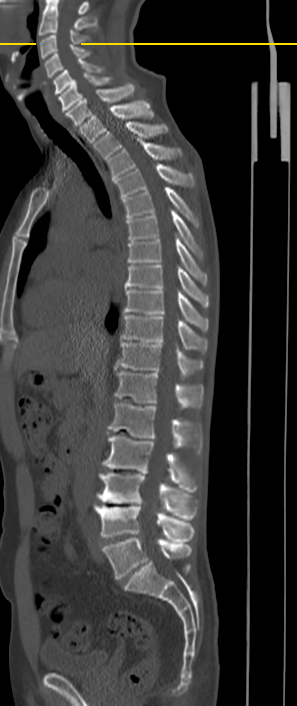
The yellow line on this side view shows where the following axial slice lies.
Level: C3.
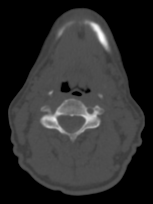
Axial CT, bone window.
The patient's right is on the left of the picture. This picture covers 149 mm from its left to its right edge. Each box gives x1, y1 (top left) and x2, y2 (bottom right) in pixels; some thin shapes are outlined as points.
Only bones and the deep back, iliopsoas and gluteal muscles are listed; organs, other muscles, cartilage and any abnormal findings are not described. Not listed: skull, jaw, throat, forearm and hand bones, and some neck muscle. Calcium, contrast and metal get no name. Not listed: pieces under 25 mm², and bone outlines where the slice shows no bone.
On this slice:
- C3 vertebra: x1=41 y1=99 x2=103 y2=140 and x1=41 y1=105 x2=50 y2=112